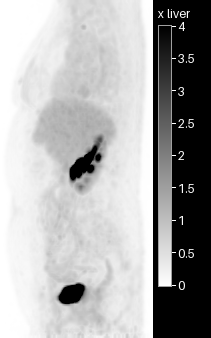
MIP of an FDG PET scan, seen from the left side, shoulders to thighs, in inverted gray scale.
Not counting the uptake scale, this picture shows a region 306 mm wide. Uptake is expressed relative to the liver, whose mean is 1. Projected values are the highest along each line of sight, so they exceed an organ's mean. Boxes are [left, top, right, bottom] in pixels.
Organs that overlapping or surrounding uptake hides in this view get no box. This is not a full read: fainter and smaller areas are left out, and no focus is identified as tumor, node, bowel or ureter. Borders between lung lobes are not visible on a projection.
Liver, [29, 95, 116, 170], around 1.1 on the scale as projected. Bladder [53, 282, 86, 305]: peak above the display maximum of 4 x liver. Kidney region, [68, 124, 109, 195], peak above the display maximum of 4 x liver.